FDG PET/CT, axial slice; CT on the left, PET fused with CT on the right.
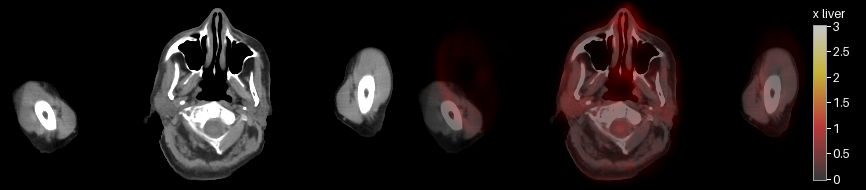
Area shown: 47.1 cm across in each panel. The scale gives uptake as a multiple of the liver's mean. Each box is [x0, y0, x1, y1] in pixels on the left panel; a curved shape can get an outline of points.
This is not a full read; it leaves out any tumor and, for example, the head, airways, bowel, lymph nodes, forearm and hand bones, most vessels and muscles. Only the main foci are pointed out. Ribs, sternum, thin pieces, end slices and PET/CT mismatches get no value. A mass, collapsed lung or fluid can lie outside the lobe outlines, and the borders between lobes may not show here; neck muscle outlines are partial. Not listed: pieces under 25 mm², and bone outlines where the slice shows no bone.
Level of the upper cervical spine.
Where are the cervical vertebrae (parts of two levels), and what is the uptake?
At [181, 105, 207, 121] and [201, 105, 218, 125] and [221, 108, 234, 123] and [209, 137, 222, 152]; mean uptake 0.2 times the liver's.
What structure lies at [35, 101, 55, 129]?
Right humerus, mean uptake 0.2 times the liver's.
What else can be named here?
Left humerus: [358, 75, 373, 111]; mean uptake 0.2 times the liver's